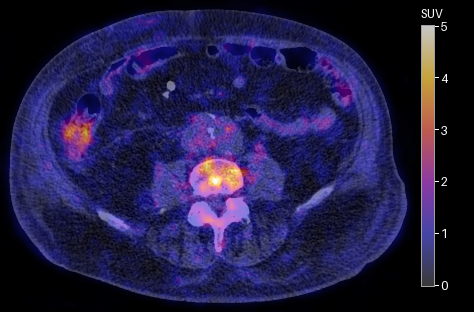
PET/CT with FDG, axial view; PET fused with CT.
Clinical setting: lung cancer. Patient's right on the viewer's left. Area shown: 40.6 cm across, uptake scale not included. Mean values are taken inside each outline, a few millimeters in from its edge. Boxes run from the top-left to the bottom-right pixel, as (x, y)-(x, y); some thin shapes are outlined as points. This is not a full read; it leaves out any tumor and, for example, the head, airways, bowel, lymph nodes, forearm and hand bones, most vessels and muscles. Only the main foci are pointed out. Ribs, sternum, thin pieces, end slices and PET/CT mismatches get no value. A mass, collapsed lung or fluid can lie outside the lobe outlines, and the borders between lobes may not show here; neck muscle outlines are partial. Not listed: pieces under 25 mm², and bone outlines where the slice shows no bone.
Level of the iliac crests.
Structures:
Aorta: (217, 122)-(242, 152); mean SUV 1.2
Left common iliac artery: (212, 118)-(228, 137)
Right common iliac artery: (194, 113)-(214, 133); mean SUV 1.3
IVC: (183, 128)-(208, 152)
Left paraspinal muscles: (226, 221)-(285, 264); mean SUV 0.7
Right paraspinal muscles: (149, 222)-(211, 267); mean SUV 0.7
Left psoas muscle: (247, 153)-(282, 197); mean SUV 1.0
Right psoas muscle: (154, 162)-(185, 206); mean SUV 1.0
Left iliac bone: outline (334, 181) (333, 190) (322, 200) (312, 204) (307, 209) (295, 212) (298, 205) (308, 201) (320, 188)
Right iliac bone: (97, 208)-(129, 230)
Vertebrae (parts of two levels): (189, 159)-(242, 195) and (226, 199)-(248, 221) and (187, 202)-(206, 224) and outline (229, 207) (239, 210) (243, 217) (223, 228) (220, 250) (217, 250) (212, 225) (204, 223) (198, 226) (195, 221) (204, 208) (210, 208) (220, 219); mean SUV 2.9